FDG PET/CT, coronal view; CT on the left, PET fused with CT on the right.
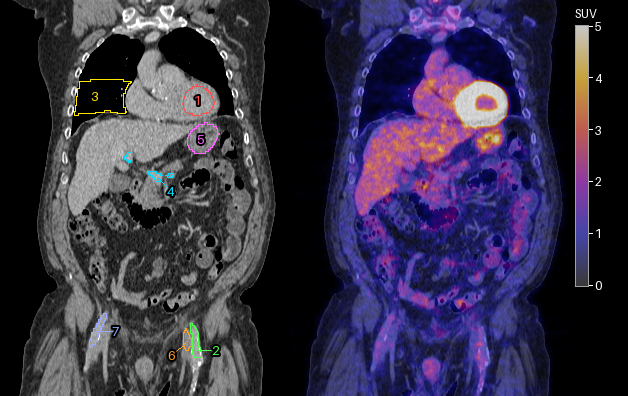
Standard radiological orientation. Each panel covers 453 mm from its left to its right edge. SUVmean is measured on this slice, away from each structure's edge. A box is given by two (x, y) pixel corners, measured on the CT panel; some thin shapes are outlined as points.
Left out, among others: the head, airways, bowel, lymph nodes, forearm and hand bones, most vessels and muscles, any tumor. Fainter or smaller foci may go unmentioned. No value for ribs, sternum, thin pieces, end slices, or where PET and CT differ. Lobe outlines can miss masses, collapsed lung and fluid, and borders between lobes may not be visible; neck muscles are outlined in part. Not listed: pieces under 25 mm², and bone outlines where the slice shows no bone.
The plane lies in the middle of the trunk.
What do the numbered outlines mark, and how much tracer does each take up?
1: left ventricle, SUVmean 4.3, above the liver
2: left femoral artery, SUVmean 1.4, below the liver
3: right middle lobe, SUVmean 0.6, well below the liver
4: portal and splenic vein
5: stomach, SUVmean 3.1, above the liver
6: left femoral vein, SUVmean 1.1, below the liver
7: right external iliac or femoral artery, SUVmean 1.4, below the liver
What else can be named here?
Gallbladder: (108, 175)-(130, 192); SUVmean 1.4, below the liver
Liver: (67, 118)-(195, 215); SUVmean 2.5
Right lower lobe: outline (96, 113) (98, 113) (95, 114) (94, 117) (81, 121) (72, 132) (74, 116) (78, 116) (79, 114)
Left upper lobe: (159, 28)-(233, 113); SUVmean 0.5, well below the liver
Right upper lobe: (79, 36)-(142, 80); SUVmean 0.4, well below the liver
Pancreas: (137, 175)-(161, 207) and (159, 160)-(182, 174); SUVmean 1.8, below the liver
Myocardium: (166, 81)-(219, 121); above SUV 5, the top of the scale
Right atrium: (124, 79)-(155, 119); SUVmean 2.3, similar to the liver
Right ventricle: (154, 96)-(176, 121); SUVmean 2.2, similar to the liver
Aorta: (137, 51)-(160, 95); SUVmean 2.1, below the liver
Right femoral vein: (99, 325)-(109, 342); SUVmean 1.1, below the liver
Junction of the right ventricular outflow tract and the main pulmonary artery: (159, 64)-(184, 93); SUVmean 2.0, below the liver
Left iliopsoas: (207, 300)-(223, 335); SUVmean 0.8
Right iliopsoas: (72, 289)-(92, 327); SUVmean 0.7
Left clavicle: (160, 6)-(173, 22); SUVmean 2.0
Right clavicle: (123, 9)-(134, 22); SUVmean 1.4
Sternum: (127, 15)-(167, 31)
Right ribs: (98, 39)-(103, 46) and (82, 53)-(88, 61) and (75, 69)-(80, 78) and (71, 88)-(76, 95) and (67, 105)-(73, 115) and (65, 128)-(70, 138) and (63, 152)-(66, 162) and (61, 175)-(66, 181)
Left ribs: (178, 17)-(186, 27) and (196, 28)-(203, 35) and (210, 38)-(217, 44) and (220, 51)-(226, 59) and (226, 69)-(231, 80) and (232, 88)-(236, 98) and (235, 109)-(242, 119) and (244, 133)-(247, 144) and (246, 156)-(252, 164)